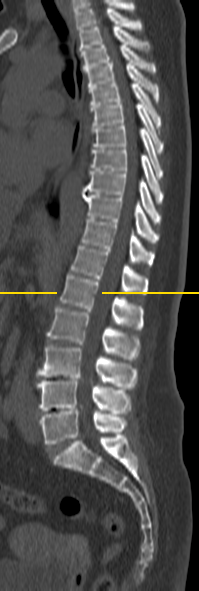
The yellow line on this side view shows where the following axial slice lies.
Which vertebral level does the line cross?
The line runs through the body of L1.
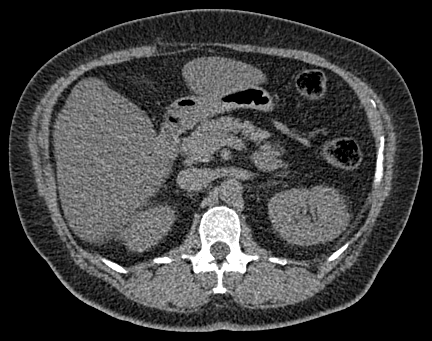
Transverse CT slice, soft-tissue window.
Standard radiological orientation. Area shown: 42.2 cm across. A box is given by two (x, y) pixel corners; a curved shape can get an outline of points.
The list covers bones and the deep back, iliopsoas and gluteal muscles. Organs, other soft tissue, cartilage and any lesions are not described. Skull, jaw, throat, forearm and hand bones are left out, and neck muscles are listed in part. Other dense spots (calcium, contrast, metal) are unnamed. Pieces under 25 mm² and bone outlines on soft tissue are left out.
On this slice:
- Part of T12: (202, 264)-(215, 269) and (222, 264)-(235, 269) and (215, 281)-(224, 292)
- L1 vertebra: outline (222, 205) (237, 215) (240, 227) (238, 248) (245, 255) (257, 258) (247, 261) (244, 271) (239, 271) (227, 258) (232, 251) (229, 244) (216, 240) (208, 249) (214, 258) (205, 261) (196, 272) (193, 262) (182, 256) (201, 251) (199, 229) (202, 216) (213, 207)
- Left 10th rib: (376, 141)-(383, 180)
- Left 11th rib: (330, 242)-(348, 260)
- Left 12th rib: (270, 258)-(286, 263)
- Right 11th rib: (102, 259)-(124, 272)
- Right 12th rib: (153, 258)-(169, 261)
- Left deep back muscles: (230, 261)-(314, 305)
- Right deep back muscles: (128, 266)-(211, 308)
- Left psoas: (245, 232)-(251, 243)
- Right psoas: (187, 225)-(197, 246)